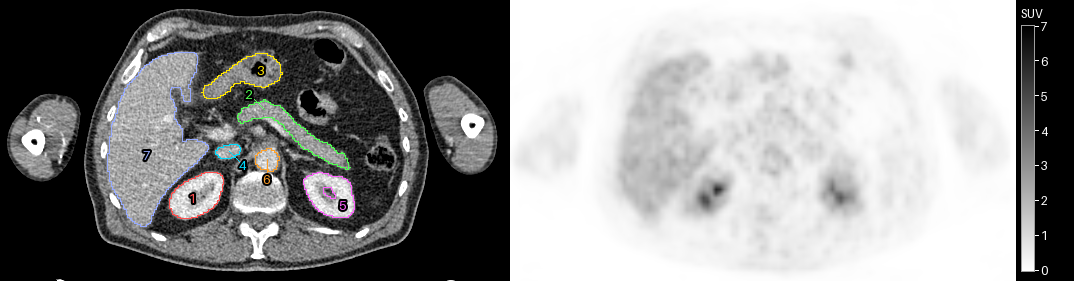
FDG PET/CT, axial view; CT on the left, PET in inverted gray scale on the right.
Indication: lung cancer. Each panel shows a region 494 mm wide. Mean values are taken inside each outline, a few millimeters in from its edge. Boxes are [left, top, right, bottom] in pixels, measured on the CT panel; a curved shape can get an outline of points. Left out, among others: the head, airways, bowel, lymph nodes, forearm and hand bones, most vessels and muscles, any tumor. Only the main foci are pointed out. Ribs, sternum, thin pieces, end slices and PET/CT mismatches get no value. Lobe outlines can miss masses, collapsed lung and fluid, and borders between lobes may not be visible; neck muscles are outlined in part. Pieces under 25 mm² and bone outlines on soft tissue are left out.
Abdomen.
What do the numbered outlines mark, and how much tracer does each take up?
1: right kidney, SUVmean about 2.6, above the liver
2: pancreas, SUVmean about 1.1, below the liver
3: stomach, SUVmean about 1.2, below the liver
4: inferior vena cava, SUVmean about 0.8, below the liver
5: left kidney, SUVmean about 2.1, above the liver
6: aorta, SUVmean about 1.4, below the liver
7: liver, SUVmean about 1.7
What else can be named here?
Left adrenal gland: [288, 148, 313, 160]
Gallbladder: [171, 90, 177, 101]
Portal and splenic vein: [208, 127, 234, 140] and [263, 118, 290, 137]
Left deep back muscles: [266, 230, 347, 260]; SUVmean about 0.5
Right deep back muscles: [174, 232, 250, 258]; SUVmean about 0.4
Left humerus: [461, 113, 483, 137]; SUVmean about 0.4
Right humerus: [22, 129, 44, 154]; SUVmean about 0.6
Vertebrae (parts of two levels): [241, 172, 279, 183] and [238, 205, 271, 211] and [240, 222, 247, 228] and [271, 222, 277, 232] and outline 246,225 257,233 268,229 274,230 274,234 269,235 260,245 263,257 252,257 254,242 248,235 243,235 241,232
Right ribs: [123, 55, 139, 81] and [107, 105, 114, 120] and [101, 142, 106, 157] and [111, 193, 119, 208] and [152, 233, 163, 240]
Left ribs: [378, 70, 393, 91] and [400, 108, 407, 120] and [403, 138, 408, 149] and [400, 181, 407, 195] and [357, 229, 368, 237] and [317, 229, 339, 234]
On PET there is increased uptake at [327, 194, 333, 201], in or next to the left kidney (peak SUV 4.5 in this picture). Increased uptake in or close to the right kidney lies at [191, 195, 199, 205] and [203, 185, 212, 194]; brightest of these: peak SUV 6.0 in this picture.